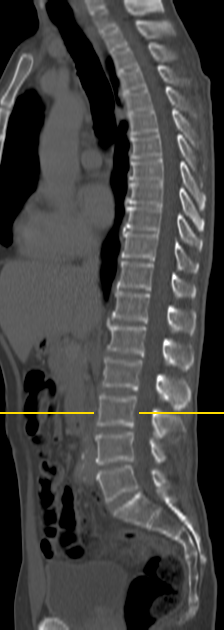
The yellow line on this side view shows where the following axial slice lies.
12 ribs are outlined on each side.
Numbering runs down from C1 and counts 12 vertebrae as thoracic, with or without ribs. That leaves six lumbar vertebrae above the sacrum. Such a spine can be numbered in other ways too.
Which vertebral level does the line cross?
The slice is at L4.
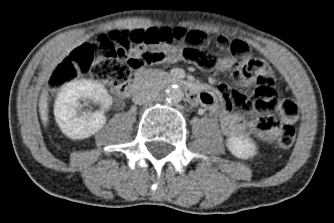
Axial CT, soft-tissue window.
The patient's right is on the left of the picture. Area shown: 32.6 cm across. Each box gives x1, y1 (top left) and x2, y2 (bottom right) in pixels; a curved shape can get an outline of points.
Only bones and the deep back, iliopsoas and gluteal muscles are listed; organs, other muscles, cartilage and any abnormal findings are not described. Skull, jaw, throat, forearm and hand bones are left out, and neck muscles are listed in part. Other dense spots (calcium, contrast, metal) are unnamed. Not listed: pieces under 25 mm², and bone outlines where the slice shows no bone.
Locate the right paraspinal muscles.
At x1=86 y1=155 x2=153 y2=197.
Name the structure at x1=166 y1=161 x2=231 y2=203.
Left paraspinal muscles.
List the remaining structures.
Left psoas muscle: x1=191 y1=117 x2=222 y2=154
L4: outline 157,104 177,110 185,121 183,143 191,154 197,156 183,165 182,171 178,171 171,160 166,160 158,174 147,157 140,157 131,166 125,153 119,149 106,149 134,141 143,113
Right psoas muscle: x1=97 y1=110 x2=134 y2=143